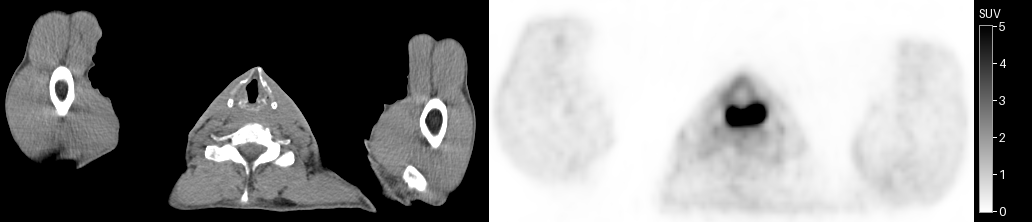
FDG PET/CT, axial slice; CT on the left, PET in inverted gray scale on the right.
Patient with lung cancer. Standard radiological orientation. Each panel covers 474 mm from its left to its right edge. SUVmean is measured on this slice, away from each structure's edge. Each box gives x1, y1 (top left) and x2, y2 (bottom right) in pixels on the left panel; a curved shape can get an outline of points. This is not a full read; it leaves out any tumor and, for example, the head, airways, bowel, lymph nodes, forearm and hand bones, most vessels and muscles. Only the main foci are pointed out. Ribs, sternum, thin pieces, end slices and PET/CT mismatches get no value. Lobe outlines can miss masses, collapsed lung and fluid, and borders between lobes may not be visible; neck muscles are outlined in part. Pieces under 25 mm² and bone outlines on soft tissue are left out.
The slice passes through the lower neck.
[{"structure": "left deep back muscles (part)", "location": "x1=255 y1=168 x2=282 y2=196", "uptake": "SUVmean about 0.7"}, {"structure": "right deep back muscles (part)", "location": "x1=212 y1=165 x2=240 y2=193", "uptake": "SUVmean about 0.7"}, {"structure": "left humerus", "location": "x1=420 y1=98 x2=446 y2=148", "uptake": "SUVmean about 0.4"}, {"structure": "right humerus", "location": "x1=50 y1=66 x2=73 y2=115", "uptake": "SUVmean about 0.6"}, {"structure": "left scapula", "location": "x1=403 y1=167 x2=426 y2=191", "uptake": "SUVmean about 0.7"}, {"structure": "vertebrae (parts of two levels)", "location": "outline 246,126 256,126 263,131 268,129 274,143 278,140 290,142 279,145 276,157 254,167 254,161 268,151 267,145 250,140 234,144 231,137 223,140 212,137 225,137 and x1=226 y1=145 x2=245 y2=165 and x1=206 y1=146 x2=227 y2=160 and x1=229 y1=148 x2=237 y2=153 and x1=277 y1=152 x2=293 y2=165", "uptake": "SUVmean about 1.7"}]
A focus of increased uptake lies in the lower neck, near the midline, next to the spine, at x1=236 y1=100 x2=278 y2=127; peak over SUV 5, where the scale ends.